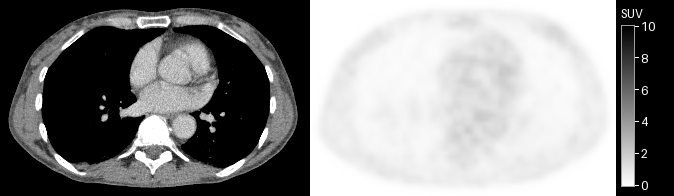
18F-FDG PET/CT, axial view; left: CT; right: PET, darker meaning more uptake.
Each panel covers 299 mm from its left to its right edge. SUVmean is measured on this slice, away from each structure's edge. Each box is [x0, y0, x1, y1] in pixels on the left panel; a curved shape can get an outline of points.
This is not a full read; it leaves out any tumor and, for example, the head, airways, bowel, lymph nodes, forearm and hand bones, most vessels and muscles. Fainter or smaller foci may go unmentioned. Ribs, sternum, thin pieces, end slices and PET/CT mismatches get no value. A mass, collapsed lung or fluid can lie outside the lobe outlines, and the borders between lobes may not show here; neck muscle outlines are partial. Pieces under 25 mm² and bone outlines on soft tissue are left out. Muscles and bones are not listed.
Chest.
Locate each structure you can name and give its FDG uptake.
Outlined structures:
Left lower lobe: [184, 101, 269, 161]; SUVmean about 0.4
Right lower lobe: [42, 66, 137, 156]; SUVmean about 0.3
Right middle lobe: [53, 27, 161, 88]; SUVmean about 0.2
Left upper lobe: [176, 26, 269, 106]; SUVmean about 0.3
Myocardium: [193, 67, 206, 82]
Left atrium: [141, 84, 196, 111]; SUVmean about 1.2
Right atrium: [127, 46, 156, 88]; SUVmean about 1.2
Right ventricle: [167, 38, 209, 70]; SUVmean about 1.2
Aorta: [157, 58, 186, 82] and [173, 115, 196, 139]; SUVmean about 1.2